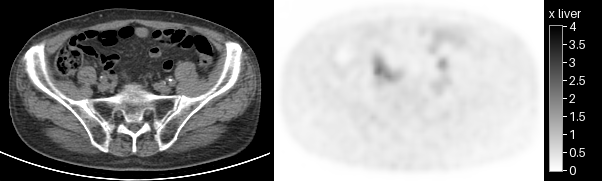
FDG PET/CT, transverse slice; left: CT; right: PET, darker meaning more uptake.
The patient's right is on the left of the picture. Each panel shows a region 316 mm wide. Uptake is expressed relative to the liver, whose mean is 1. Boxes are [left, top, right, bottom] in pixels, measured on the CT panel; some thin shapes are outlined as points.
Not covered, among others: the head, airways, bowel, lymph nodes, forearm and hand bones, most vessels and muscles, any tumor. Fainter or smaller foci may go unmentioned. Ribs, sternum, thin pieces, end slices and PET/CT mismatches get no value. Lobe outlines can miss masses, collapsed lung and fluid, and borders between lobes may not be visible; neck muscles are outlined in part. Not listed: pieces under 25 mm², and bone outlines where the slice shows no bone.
The slice passes through the pelvis.
| Structure | Location | Uptake |
|---|---|---|
| left iliac artery | [168, 78, 174, 85] | - |
| right iliac artery | [100, 75, 106, 81] | - |
| left iliac vein | [155, 82, 170, 92] | - |
| right iliac vein | [98, 81, 109, 91] | - |
| left deep back muscles | [138, 135, 156, 155] | mean uptake 0.3 times the liver's |
| right deep back muscles | [110, 135, 129, 155] | mean uptake 0.3 times the liver's |
| left gluteus maximus | [177, 127, 221, 149] | mean uptake 0.3 times the liver's |
| right gluteus maximus | [45, 128, 89, 152] | mean uptake 0.3 times the liver's |
| left gluteus medius | outline 248,74 253,77 254,86 246,106 239,113 185,130 186,124 198,113 232,95 | mean uptake 0.3 times the liver's |
| right gluteus medius | outline 21,82 43,100 74,118 83,132 81,134 71,131 30,113 21,96 | mean uptake 0.3 times the liver's |
| left iliopsoas | [174, 60, 223, 96] | mean uptake 0.3 times the liver's |
| right iliopsoas | [49, 67, 97, 99] | mean uptake 0.4 times the liver's |
| left ilium | outline 229,42 237,44 241,50 239,69 233,84 193,113 180,128 174,141 160,150 156,139 157,131 177,109 180,97 195,98 203,95 223,77 227,59 226,44 | mean uptake 0.4 times the liver's |
| right ilium | outline 39,45 42,46 44,78 66,97 74,101 86,100 90,112 108,132 107,151 95,146 77,117 30,78 25,54 | mean uptake 0.4 times the liver's |
| sacrum | [87, 86, 178, 131] and outline 145,123 148,125 149,129 136,136 134,148 132,137 128,133 118,131 118,127 122,124 135,134 | mean uptake 0.5 times the liver's |